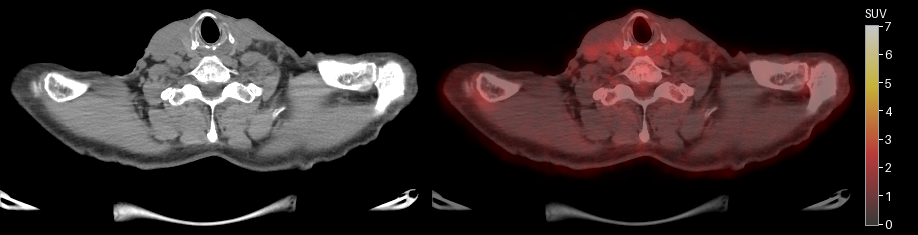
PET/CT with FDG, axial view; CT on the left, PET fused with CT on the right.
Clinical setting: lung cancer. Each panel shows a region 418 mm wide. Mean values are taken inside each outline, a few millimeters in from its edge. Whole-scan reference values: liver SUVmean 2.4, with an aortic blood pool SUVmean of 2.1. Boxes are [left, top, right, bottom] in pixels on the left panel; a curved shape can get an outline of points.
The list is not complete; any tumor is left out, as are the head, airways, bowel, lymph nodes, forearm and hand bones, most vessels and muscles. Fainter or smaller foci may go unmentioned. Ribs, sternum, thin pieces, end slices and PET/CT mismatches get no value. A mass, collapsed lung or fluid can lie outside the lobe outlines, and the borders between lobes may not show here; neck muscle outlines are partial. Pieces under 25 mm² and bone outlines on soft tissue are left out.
The slice passes through the thoracic inlet.
| Structure | Location | Uptake |
|---|---|---|
| left deep back muscles | [219, 102, 247, 138] | SUVmean about 0.8 |
| right deep back muscles | [178, 102, 205, 136] | SUVmean about 1.0 |
| left clavicle | [319, 61, 376, 89] | SUVmean about 1.0 |
| right clavicle | [45, 74, 85, 100] | SUVmean about 1.0 |
| left scapula | [375, 63, 403, 110] | SUVmean about 0.9 |
| vertebrae (parts of two levels) | [189, 57, 236, 81] and [223, 82, 253, 102] and [170, 84, 200, 104] and [208, 125, 215, 140] | SUVmean about 1.8 |
| right rib | [161, 88, 175, 98] | - |
| left rib | [248, 84, 261, 95] | - |